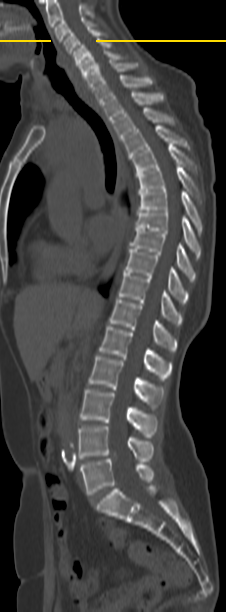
The yellow line on this side view shows where the following axial slice lies.
The line crosses the C4 vertebral body.
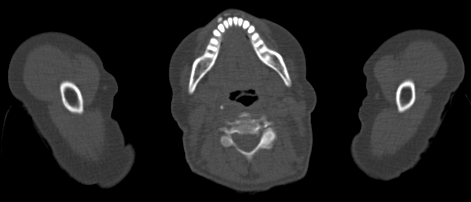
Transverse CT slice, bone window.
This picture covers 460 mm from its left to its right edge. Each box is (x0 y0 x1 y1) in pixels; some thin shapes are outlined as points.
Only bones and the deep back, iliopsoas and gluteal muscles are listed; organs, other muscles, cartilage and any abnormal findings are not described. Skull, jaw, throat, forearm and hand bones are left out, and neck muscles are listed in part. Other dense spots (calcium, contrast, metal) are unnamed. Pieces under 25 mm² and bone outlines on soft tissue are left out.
The part of C3 is at (239 111 249 117). The C4 vertebra is at outline 262,116 272,122 269,125 272,130 260,127 256,132 233,132 230,135 232,140 227,139 229,144 224,146 220,141 222,136 227,135 220,128 231,127 227,121 259,119. Part of C5 at outline 267,130 275,133 272,146 259,147 250,158 242,154 233,144 225,146 231,143 228,140 230,139 240,150 249,153 257,146. Left humerus: (396 77 415 113). Right humerus at (59 79 83 115).